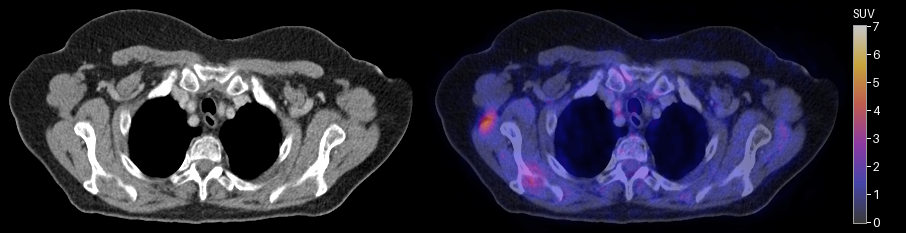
18F-FDG PET/CT, transverse slice; left: CT; right: fused PET/CT.
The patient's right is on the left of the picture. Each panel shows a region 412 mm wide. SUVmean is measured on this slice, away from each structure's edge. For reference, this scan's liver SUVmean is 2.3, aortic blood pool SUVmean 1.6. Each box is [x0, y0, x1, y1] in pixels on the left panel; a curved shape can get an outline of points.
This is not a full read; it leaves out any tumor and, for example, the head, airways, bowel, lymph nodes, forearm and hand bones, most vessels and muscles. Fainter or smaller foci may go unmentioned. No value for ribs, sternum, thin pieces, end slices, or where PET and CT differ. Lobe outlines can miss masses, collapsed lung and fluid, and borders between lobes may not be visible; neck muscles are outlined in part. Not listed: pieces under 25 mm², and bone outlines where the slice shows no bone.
Lower neck and top of the chest.
Structures:
Left upper lobe: [221, 103, 278, 176]; SUVmean 0.5, well below the liver
Right upper lobe: [130, 97, 198, 176]; SUVmean 0.5, well below the liver
Left deep back muscles: [207, 182, 228, 199]; SUVmean 1.4
Right deep back muscles: [170, 180, 197, 199]; SUVmean 1.1
Left clavicle: [227, 75, 248, 93]; SUVmean 1.1
Right clavicle: [179, 68, 199, 90]; SUVmean 1.6
Left scapula: outline 331,125 338,126 344,138 329,152 329,164 323,176 326,189 316,195 317,184 309,178 295,186 291,183 275,199 272,198 274,191 300,178 316,160 321,139; SUVmean 0.7
Right scapula: outline 81,121 88,122 93,128 95,156 102,169 132,186 133,196 117,185 113,176 108,180 103,175 98,176 96,193 85,187 84,183 91,177 91,166 86,143 74,131 75,125; SUVmean 1.3
Sternum: [191, 64, 235, 82]
Vertebrae (parts of two levels): [190, 136, 220, 161] and [175, 163, 200, 184] and [209, 166, 232, 189] and [199, 176, 209, 198]; SUVmean 1.5
Right ribs: [147, 77, 172, 98] and [121, 113, 131, 135] and [122, 154, 144, 178] and [179, 155, 189, 169]
Left ribs: [253, 79, 275, 110] and [279, 136, 291, 161] and [226, 172, 258, 189]
Focal uptake at the level of the lower neck or upper chest, 14 cm right of the midline, at [54, 114, 67, 130]: peak SUV 4.4 in this picture.